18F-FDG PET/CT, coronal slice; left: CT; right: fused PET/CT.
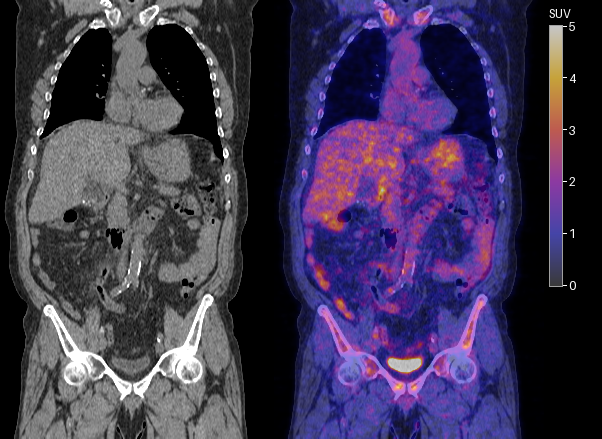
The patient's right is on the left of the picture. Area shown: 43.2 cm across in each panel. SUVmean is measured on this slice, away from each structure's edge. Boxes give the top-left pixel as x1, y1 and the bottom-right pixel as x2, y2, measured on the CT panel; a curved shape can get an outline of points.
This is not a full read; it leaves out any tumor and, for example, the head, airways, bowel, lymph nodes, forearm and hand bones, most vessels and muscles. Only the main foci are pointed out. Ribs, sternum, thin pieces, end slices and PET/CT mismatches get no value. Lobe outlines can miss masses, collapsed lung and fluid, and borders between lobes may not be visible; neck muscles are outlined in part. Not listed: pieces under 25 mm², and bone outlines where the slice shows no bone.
The plane lies in the middle of the trunk.
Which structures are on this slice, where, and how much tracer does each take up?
Urinary bladder, x1=112 y1=356 x2=149 y2=374, peak over SUV 5, where the scale ends. The gallbladder is at x1=83 y1=189 x2=94 y2=198. Liver, x1=29 y1=120 x2=144 y2=222, SUVmean about 2.3. Left lower lobe x1=172 y1=111 x2=221 y2=158: SUVmean about 0.4, well below the liver. Right lower lobe, x1=41 y1=99 x2=101 y2=136, SUVmean about 0.5, well below the liver. The right middle lobe is at x1=51 y1=84 x2=106 y2=113, SUVmean about 0.5, well below the liver. The left upper lobe is at x1=147 y1=24 x2=214 y2=115, SUVmean about 0.4, well below the liver. The right upper lobe is at x1=55 y1=28 x2=110 y2=87, SUVmean about 0.5, well below the liver. The pancreas is at x1=107 y1=189 x2=126 y2=226 and x1=157 y1=182 x2=179 y2=196, SUVmean about 2.0, similar to the liver. Stomach, x1=144 y1=139 x2=190 y2=181, SUVmean about 2.4, similar to the liver. Myocardium outline 163,94 172,96 179,101 182,107 181,119 174,127 167,130 160,130 159,132 147,130 143,127 142,122 147,126 164,126 175,115 176,109 171,102 155,98: SUVmean about 1.1, below the liver. Left atrium at x1=137 y1=101 x2=151 y2=119. Right atrium, x1=107 y1=92 x2=131 y2=123, SUVmean about 1.7, below the liver. Left ventricle, x1=142 y1=99 x2=175 y2=125, SUVmean about 1.6, below the liver. Aorta, x1=116 y1=41 x2=146 y2=95 and x1=128 y1=236 x2=142 y2=277, SUVmean about 1.8, below the liver. The left iliac artery is at x1=157 y1=332 x2=162 y2=340. Left common iliac artery: x1=133 y1=278 x2=137 y2=284. The right common iliac artery is at x1=110 y1=276 x2=132 y2=295, SUVmean about 1.8, below the liver. The right iliac artery is at x1=99 y1=328 x2=103 y2=337. Left external iliac vein: x1=155 y1=341 x2=162 y2=352. Right external iliac vein: x1=98 y1=338 x2=106 y2=350. The inferior vena cava is at x1=116 y1=251 x2=125 y2=277. The portal and splenic vein is at x1=104 y1=182 x2=127 y2=192 and x1=90 y1=174 x2=101 y2=181 and x1=152 y1=184 x2=157 y2=187. Pulmonary artery, x1=137 y1=66 x2=154 y2=83, SUVmean about 1.8, below the liver. The left gluteus medius is at x1=207 y1=311 x2=226 y2=355, SUVmean about 1.2. Right gluteus medius: x1=40 y1=328 x2=45 y2=344. The left gluteus minimus is at x1=201 y1=311 x2=214 y2=361, SUVmean about 1.1. The right gluteus minimus is at x1=46 y1=319 x2=58 y2=354, SUVmean about 1.2. Left iliopsoas x1=163 y1=302 x2=198 y2=348 and x1=190 y1=377 x2=205 y2=402: SUVmean about 1.1. Right iliopsoas, x1=60 y1=313 x2=96 y2=352 and x1=60 y1=386 x2=75 y2=400, SUVmean about 1.1. Left ilium, acetabulum and pubic bone outline 204,295 209,295 212,299 203,313 195,352 183,355 178,365 175,364 173,374 155,372 150,377 150,382 140,397 133,391 133,383 148,375 163,353 182,346 198,314: SUVmean about 2.1. Right ilium, acetabulum and pubic bone, outline 48,304 52,306 68,337 73,341 78,351 101,356 101,359 110,370 123,381 130,383 130,391 122,399 121,392 110,376 104,374 100,378 91,378 88,376 88,370 85,367 83,369 79,363 65,354 62,341 52,319 43,312, SUVmean about 2.0. The left clavicle is at x1=140 y1=6 x2=157 y2=25, SUVmean about 2.2. Right clavicle, x1=101 y1=0 x2=119 y2=23, SUVmean about 2.5. The left femur is at x1=176 y1=356 x2=201 y2=382, SUVmean about 1.0. Right femur, x1=63 y1=360 x2=86 y2=384, SUVmean about 1.0. Right ribs at x1=90 y1=21 x2=102 y2=29 and x1=74 y1=36 x2=79 y2=42 and x1=63 y1=51 x2=68 y2=55 and x1=55 y1=64 x2=61 y2=68 and x1=51 y1=77 x2=56 y2=83 and x1=45 y1=94 x2=50 y2=100 and x1=43 y1=111 x2=48 y2=119 and x1=37 y1=128 x2=42 y2=136 and x1=31 y1=144 x2=35 y2=153 and x1=27 y1=169 x2=32 y2=179. Left ribs at x1=157 y1=19 x2=175 y2=25 and x1=185 y1=28 x2=191 y2=33 and x1=196 y1=43 x2=203 y2=48 and x1=206 y1=58 x2=211 y2=65 and x1=210 y1=73 x2=214 y2=80 and x1=213 y1=88 x2=218 y2=97 and x1=215 y1=109 x2=220 y2=117 and x1=217 y1=128 x2=221 y2=136 and x1=222 y1=148 x2=228 y2=157 and x1=224 y1=174 x2=229 y2=181.